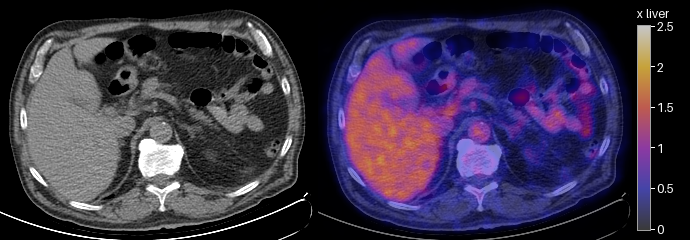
FDG PET/CT, axial view; left: CT; right: fused PET/CT.
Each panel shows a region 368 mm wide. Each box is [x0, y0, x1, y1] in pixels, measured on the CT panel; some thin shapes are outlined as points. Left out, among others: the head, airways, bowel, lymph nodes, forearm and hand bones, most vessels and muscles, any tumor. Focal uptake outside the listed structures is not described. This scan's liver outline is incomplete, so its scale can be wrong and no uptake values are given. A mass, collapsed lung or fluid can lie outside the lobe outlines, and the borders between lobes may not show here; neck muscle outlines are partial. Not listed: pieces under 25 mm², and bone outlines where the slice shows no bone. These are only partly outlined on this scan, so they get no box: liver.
Abdominal level.
[{"structure": "left adrenal gland", "location": "[179, 123, 200, 138]"}, {"structure": "pancreas", "location": "[143, 77, 168, 97] and [189, 108, 211, 125]"}, {"structure": "stomach", "location": "[116, 66, 137, 85]"}, {"structure": "aorta", "location": "[150, 119, 172, 141]"}, {"structure": "inferior vena cava", "location": "[119, 117, 135, 136]"}, {"structure": "portal and splenic vein", "location": "[152, 92, 179, 109] and [101, 106, 115, 112]"}, {"structure": "left deep back muscles", "location": "[167, 190, 221, 214]"}, {"structure": "right deep back muscles", "location": "[109, 193, 156, 219]"}, {"structure": "vertebra", "location": "[139, 143, 179, 176] and outline 173,184 177,184 178,187 168,191 164,196 162,204 164,209 161,210 159,197 148,188 151,186 162,190"}, {"structure": "right ribs", "location": "[21, 109, 25, 128] and [30, 168, 45, 185] and [70, 201, 99, 209]"}, {"structure": "left ribs", "location": "[282, 78, 289, 93] and [281, 137, 291, 154] and [231, 182, 259, 196]"}]